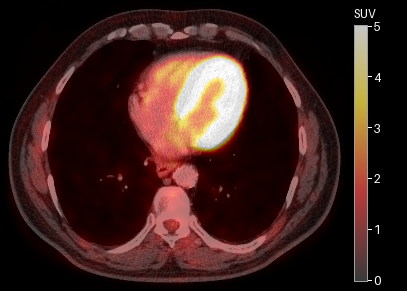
PET/CT with FDG, axial slice; PET fused with CT.
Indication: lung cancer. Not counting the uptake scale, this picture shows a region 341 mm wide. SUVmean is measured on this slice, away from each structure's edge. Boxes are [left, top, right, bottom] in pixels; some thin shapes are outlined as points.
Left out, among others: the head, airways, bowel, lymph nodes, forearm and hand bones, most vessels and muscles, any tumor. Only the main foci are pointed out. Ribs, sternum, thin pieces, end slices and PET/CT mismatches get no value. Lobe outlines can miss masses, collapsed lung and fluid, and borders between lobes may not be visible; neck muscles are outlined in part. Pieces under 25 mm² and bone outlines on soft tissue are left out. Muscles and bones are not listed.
Chest.
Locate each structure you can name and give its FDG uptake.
Outlined structures:
- Lower lobe of the left lung: [194, 126, 297, 240]; mean SUV 0.4
- Lower lobe of the right lung: [48, 123, 159, 243]; mean SUV 0.4
- Middle lobe of the right lung: [51, 41, 151, 134]; mean SUV 0.3
- Upper lobe of the left lung: [228, 55, 296, 139]; mean SUV 0.3
- Heart muscle: outline 217,54 231,55 244,66 248,93 244,108 230,131 220,139 206,142 201,138 228,117 237,100 240,89 237,69 227,60 214,63 205,74 196,99 180,120 177,107 197,70; above the display maximum of SUV 5
- Left atrium: [160, 121, 200, 153]; mean SUV 2.6
- Right atrium: [126, 86, 176, 143]; mean SUV 1.7
- Left ventricle: [181, 61, 239, 137]; mean SUV 4.3
- Right ventricle: [148, 49, 216, 109]; mean SUV 2.4
- Aorta: [172, 164, 197, 186]; mean SUV 1.2